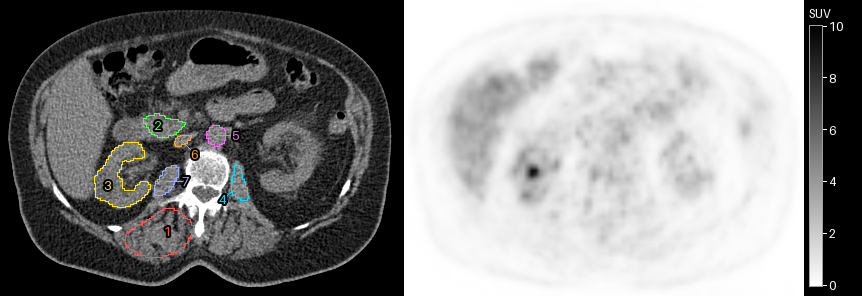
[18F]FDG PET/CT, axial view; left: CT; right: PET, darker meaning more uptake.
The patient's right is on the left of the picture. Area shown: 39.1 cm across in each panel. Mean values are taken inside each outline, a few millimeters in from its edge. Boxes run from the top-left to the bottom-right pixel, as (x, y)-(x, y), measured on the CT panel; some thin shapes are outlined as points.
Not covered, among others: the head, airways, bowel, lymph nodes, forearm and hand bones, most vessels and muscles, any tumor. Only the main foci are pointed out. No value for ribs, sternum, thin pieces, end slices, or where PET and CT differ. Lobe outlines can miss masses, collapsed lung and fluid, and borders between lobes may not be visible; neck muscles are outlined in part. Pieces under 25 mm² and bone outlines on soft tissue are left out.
The slice passes through the abdomen.
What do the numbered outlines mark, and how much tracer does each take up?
1: right deep back muscles, SUVmean about 0.9
2: pancreas, SUVmean about 1.4, below the liver
3: right kidney, SUVmean about 2.3, below the liver
4: left psoas, SUVmean about 0.8
5: aorta, SUVmean about 2.8, similar to the liver
6: inferior vena cava
7: right psoas, SUVmean about 0.8
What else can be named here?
Left kidney: (260, 133)-(315, 192) and (265, 128)-(287, 143)
Liver: (46, 59)-(111, 198); SUVmean about 2.9
Stomach: (168, 36)-(265, 94); SUVmean about 1.1, well below the liver
Left deep back muscles: (208, 211)-(273, 257); SUVmean about 1.0
Vertebrae (parts of two levels): outline (200, 151) (225, 158) (228, 177) (221, 189) (202, 184) (190, 188) (191, 194) (203, 204) (217, 196) (227, 202) (225, 207) (222, 204) (218, 209) (213, 206) (205, 208) (202, 231) (197, 235) (199, 205) (183, 201) (180, 206) (179, 200) (168, 201) (185, 192) (188, 187) (186, 162) and (189, 207)-(194, 215); SUVmean about 2.2
Right ribs: (52, 184)-(68, 206) and (108, 225)-(121, 231)
Left ribs: (340, 181)-(350, 195) and (296, 222)-(308, 227)
On PET there is increased uptake at (122, 164)-(135, 179), in or next to the right kidney (peak SUV 9.6 in this picture).